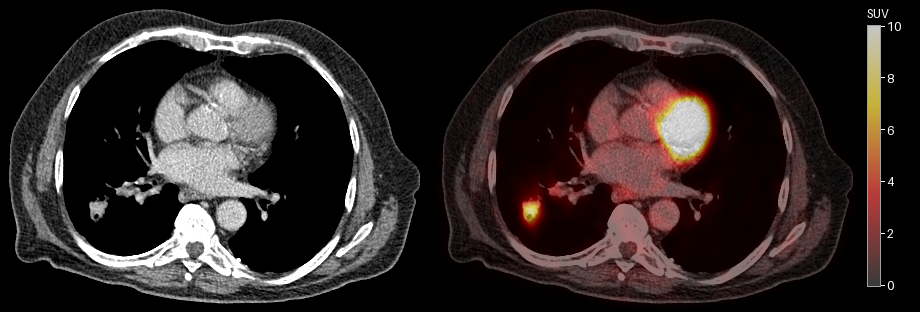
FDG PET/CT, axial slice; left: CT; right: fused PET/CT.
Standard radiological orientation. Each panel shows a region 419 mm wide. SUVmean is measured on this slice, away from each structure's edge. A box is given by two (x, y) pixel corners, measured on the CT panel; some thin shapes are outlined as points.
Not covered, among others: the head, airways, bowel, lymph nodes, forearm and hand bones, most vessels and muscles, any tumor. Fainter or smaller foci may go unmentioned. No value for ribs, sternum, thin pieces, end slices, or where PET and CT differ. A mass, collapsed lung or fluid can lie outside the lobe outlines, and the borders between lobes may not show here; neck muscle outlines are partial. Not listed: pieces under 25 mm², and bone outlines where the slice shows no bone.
The slice passes through the chest.
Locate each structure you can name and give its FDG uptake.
The left lower lobe is at (230, 150)-(352, 272), SUVmean 0.4. The right lower lobe is at (63, 159)-(181, 255) and (106, 188)-(114, 194), SUVmean 0.5. The right middle lobe is at (63, 47)-(213, 170), SUVmean 0.4. Left upper lobe, (223, 54)-(352, 181), SUVmean 0.3. The right upper lobe is at (137, 41)-(173, 49). Myocardium, (228, 98)-(279, 153), above SUV 10, the top of the scale. The left atrium is at (165, 144)-(239, 190), SUVmean 1.6. The right atrium is at (153, 88)-(185, 141), SUVmean 1.6. The right ventricle is at (196, 76)-(253, 115), SUVmean 2.2. Aorta (186, 108)-(222, 140) and (216, 199)-(245, 230): SUVmean 1.7. Left deep back muscles, (196, 268)-(236, 289), SUVmean 1.0. The right deep back muscles are at (145, 262)-(184, 281), SUVmean 0.9. The left scapula is at (337, 223)-(371, 255). The sternum is at (204, 34)-(240, 52). Vertebrae (parts of three levels), outline (193, 209) (209, 214) (213, 224) (209, 249) (229, 268) (229, 274) (222, 274) (200, 258) (205, 244) (199, 240) (185, 242) (185, 257) (176, 255) (172, 260) (156, 264) (179, 246) (185, 231) (191, 232) (191, 222) (202, 223) (203, 219) (196, 213) (183, 215) (179, 223) (181, 215) and (183, 261)-(199, 270) and (185, 273)-(191, 280), SUVmean 1.1. Right ribs at (100, 39)-(133, 61) and (65, 87)-(79, 117) and (56, 151)-(62, 192) and outline (174, 235) (175, 244) (151, 265) (102, 263) (91, 257) (79, 241) (105, 255) (125, 258) (150, 251). The left ribs are at (314, 62)-(342, 97) and (350, 121)-(358, 152) and (345, 179)-(355, 212) and outline (216, 237) (220, 245) (245, 268) (244, 270) (253, 274) (253, 278) (236, 277) (232, 274) (232, 268) (213, 248) (212, 242) and outline (336, 238) (329, 254) (309, 272) (289, 283) (265, 281) (292, 275).
There is a focus of increased uptake in the right lung field, in or next to the right lower lobe (peak SUV 8.9 in this picture), at (88, 197)-(108, 226).